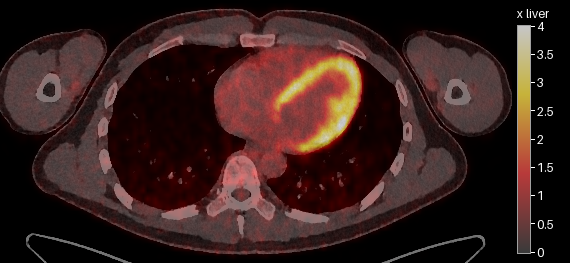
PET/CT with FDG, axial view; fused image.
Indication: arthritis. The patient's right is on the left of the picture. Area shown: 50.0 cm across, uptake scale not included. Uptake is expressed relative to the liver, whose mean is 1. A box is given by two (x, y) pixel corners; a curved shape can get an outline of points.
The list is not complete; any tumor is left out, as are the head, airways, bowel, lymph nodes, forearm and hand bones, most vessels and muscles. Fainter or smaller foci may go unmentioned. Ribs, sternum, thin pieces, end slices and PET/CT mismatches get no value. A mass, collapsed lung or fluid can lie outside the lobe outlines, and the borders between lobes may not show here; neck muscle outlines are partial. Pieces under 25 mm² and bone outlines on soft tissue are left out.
Thoracic level.
Left lower lobe, (267, 132)-(400, 214), mean uptake 0.4 times the liver's. Right lower lobe, (107, 93)-(244, 209), mean uptake 0.3 times the liver's. Right middle lobe, (118, 44)-(251, 111), mean uptake 0.2 times the liver's. Left upper lobe (344, 58)-(403, 137): mean uptake 0.2 times the liver's. The myocardium is at outline (332, 56) (348, 57) (359, 70) (362, 79) (359, 106) (344, 132) (336, 138) (304, 147) (301, 140) (333, 130) (348, 110) (354, 95) (354, 79) (349, 68) (342, 62) (329, 64) (279, 112) (275, 112) (274, 105) (304, 71), mean uptake 3.1 times the liver's. Left atrium, (248, 116)-(302, 146), mean uptake 0.9 times the liver's. Right atrium (214, 74)-(273, 132): mean uptake 0.8 times the liver's. Left ventricle (278, 63)-(353, 138): mean uptake 1.4 times the liver's. Right ventricle, (238, 48)-(330, 104), mean uptake 0.9 times the liver's. Aorta (261, 150)-(286, 177): mean uptake 0.8 times the liver's. Inferior vena cava at (221, 121)-(241, 135). Left deep back muscles (246, 213)-(302, 238): mean uptake 0.3 times the liver's. The right deep back muscles are at (189, 211)-(236, 238), mean uptake 0.3 times the liver's. The left humerus is at (445, 78)-(470, 103), mean uptake 0.2 times the liver's. Right humerus, (37, 73)-(60, 101), mean uptake 0.1 times the liver's. Sternum at (240, 33)-(274, 46). Vertebrae (parts of two levels) (206, 156)-(274, 218) and (238, 219)-(243, 234): mean uptake 0.8 times the liver's. Right ribs: (149, 37)-(182, 56) and (104, 83)-(116, 107) and (98, 119)-(106, 136) and (100, 150)-(111, 173) and (115, 183)-(131, 209) and (161, 205)-(197, 218). Left ribs at (337, 40)-(365, 59) and (395, 80)-(407, 106) and (403, 123)-(411, 141) and (391, 154)-(404, 175) and (360, 182)-(384, 210) and (286, 210)-(329, 222).